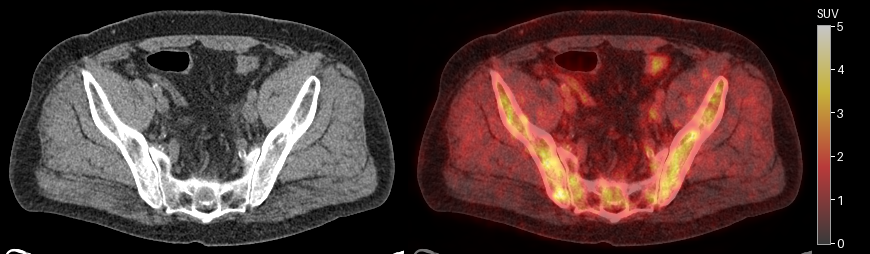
FDG PET/CT, axial view; left: CT; right: fused PET/CT.
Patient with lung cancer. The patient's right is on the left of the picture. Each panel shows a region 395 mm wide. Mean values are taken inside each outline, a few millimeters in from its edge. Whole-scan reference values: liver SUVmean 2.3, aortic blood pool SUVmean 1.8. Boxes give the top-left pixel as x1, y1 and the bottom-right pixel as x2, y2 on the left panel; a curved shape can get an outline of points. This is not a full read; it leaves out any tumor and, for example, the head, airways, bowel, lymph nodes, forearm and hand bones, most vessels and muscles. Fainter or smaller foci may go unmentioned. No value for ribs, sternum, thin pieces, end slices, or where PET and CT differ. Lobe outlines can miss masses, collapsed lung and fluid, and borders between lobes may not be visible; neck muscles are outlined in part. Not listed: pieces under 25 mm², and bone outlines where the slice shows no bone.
Pelvis.
[{"structure": "left iliac artery", "location": "x1=247 y1=88 x2=257 y2=101"}, {"structure": "right iliac artery", "location": "x1=153 y1=83 x2=160 y2=95"}, {"structure": "left iliac vein", "location": "x1=242 y1=102 x2=257 y2=122", "uptake": "SUVmean 1.8, below the liver"}, {"structure": "right iliac vein", "location": "x1=156 y1=94 x2=168 y2=112"}, {"structure": "left gluteus maximus", "location": "x1=259 y1=174 x2=374 y2=219", "uptake": "SUVmean 0.7"}, {"structure": "right gluteus maximus", "location": "x1=36 y1=170 x2=158 y2=221", "uptake": "SUVmean 0.7"}, {"structure": "left gluteus medius", "location": "x1=286 y1=77 x2=365 y2=176", "uptake": "SUVmean 1.2"}, {"structure": "right gluteus medius", "location": "x1=42 y1=86 x2=131 y2=179", "uptake": "SUVmean 1.2"}, {"structure": "left gluteus minimus", "location": "outline 327,76 337,77 328,124 314,141 299,145 299,137 309,129 318,112 321,86", "uptake": "SUVmean 1.1"}, {"structure": "right gluteus minimus", "location": "outline 72,77 80,82 89,115 114,143 112,149 93,141 82,130 70,99", "uptake": "SUVmean 1.4"}, {"structure": "left iliopsoas", "location": "x1=256 y1=56 x2=315 y2=124", "uptake": "SUVmean 1.2"}, {"structure": "right iliopsoas", "location": "x1=87 y1=63 x2=152 y2=129", "uptake": "SUVmean 1.2"}, {"structure": "left ilium", "location": "outline 310,76 318,79 314,116 286,154 268,195 252,206 252,177 262,145 270,131 289,112", "uptake": "SUVmean 2.7"}, {"structure": "right ilium", "location": "outline 82,70 94,77 120,119 145,139 149,158 157,171 158,207 150,206 142,198 119,146 93,119", "uptake": "SUVmean 2.7"}, {"structure": "sacrum", "location": "x1=150 y1=148 x2=258 y2=222", "uptake": "SUVmean 2.4"}]